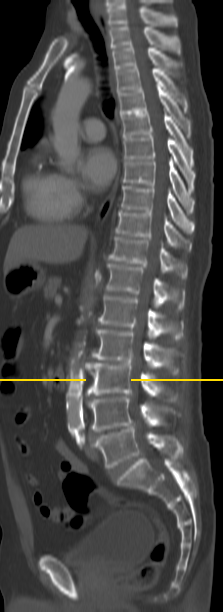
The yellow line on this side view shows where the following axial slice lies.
The line runs through the body of L3.
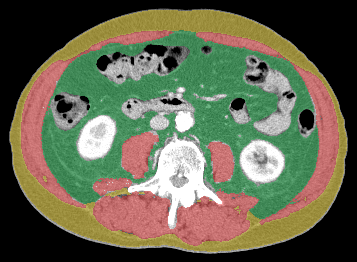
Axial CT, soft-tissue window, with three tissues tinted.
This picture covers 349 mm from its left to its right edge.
Body composition at L3:
Green: visceral fat, 207 cm²
Yellow: subcutaneous fat, 121 cm²
Red: skeletal muscle, 150 cm²